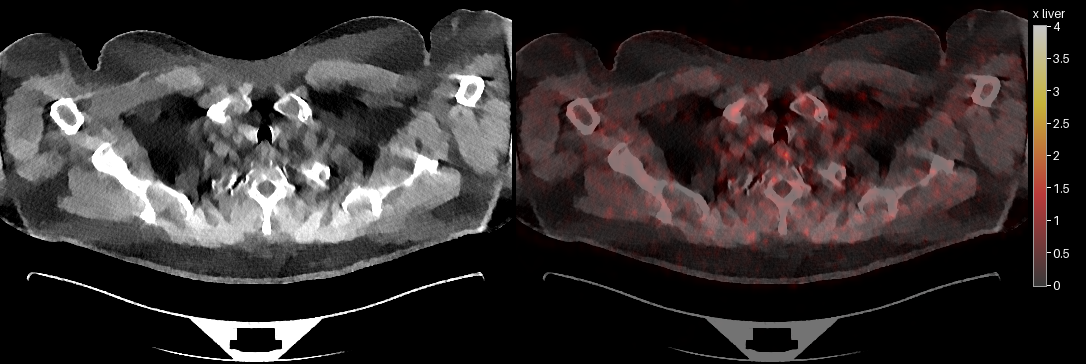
[18F]FDG PET/CT, axial slice; CT on the left, PET fused with CT on the right.
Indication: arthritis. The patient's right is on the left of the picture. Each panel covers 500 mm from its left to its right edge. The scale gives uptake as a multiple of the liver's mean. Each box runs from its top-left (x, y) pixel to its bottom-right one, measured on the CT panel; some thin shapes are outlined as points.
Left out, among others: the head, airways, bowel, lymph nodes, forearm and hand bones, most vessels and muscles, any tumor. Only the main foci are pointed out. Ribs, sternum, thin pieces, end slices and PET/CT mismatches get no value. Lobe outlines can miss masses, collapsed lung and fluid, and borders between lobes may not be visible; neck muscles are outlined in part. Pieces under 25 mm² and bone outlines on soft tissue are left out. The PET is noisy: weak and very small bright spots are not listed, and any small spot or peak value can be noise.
Lower neck and top of the chest.
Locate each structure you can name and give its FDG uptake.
[{"structure": "left thyroid lobe", "location": "(273, 125) to (281, 137)"}, {"structure": "right thyroid lobe", "location": "(239, 125) to (257, 141)"}, {"structure": "left deep back muscles", "location": "(274, 198) to (305, 234)", "uptake": "mean uptake 0.4 times the liver's"}, {"structure": "right deep back muscles", "location": "(229, 198) to (262, 231)", "uptake": "mean uptake 0.4 times the liver's"}, {"structure": "left clavicle", "location": "(276, 94) to (312, 121)", "uptake": "mean uptake 0.7 times the liver's"}, {"structure": "right clavicle", "location": "(207, 95) to (251, 122)", "uptake": "mean uptake 0.6 times the liver's"}, {"structure": "left humerus", "location": "(457, 74) to (484, 105)", "uptake": "mean uptake 0.3 times the liver's"}, {"structure": "right humerus", "location": "(50, 97) to (83, 133)", "uptake": "mean uptake 0.4 times the liver's"}, {"structure": "left scapula", "location": "outline (416, 154) (435, 160) (435, 173) (425, 171) (414, 177) (409, 187) (405, 185) (403, 189) (387, 193) (377, 216) (371, 213) (366, 202) (360, 200) (353, 200) (345, 210) (344, 203) (351, 192) (403, 183) (414, 171)", "uptake": "mean uptake 0.2 times the liver's"}, {"structure": "right scapula", "location": "outline (104, 143) (111, 145) (136, 177) (155, 181) (182, 195) (191, 206) (189, 216) (171, 194) (153, 188) (148, 196) (157, 223) (143, 219) (143, 201) (114, 177) (101, 174) (93, 167) (93, 154)", "uptake": "mean uptake 0.3 times the liver's"}, {"structure": "vertebra", "location": "outline (267, 163) (278, 166) (292, 188) (292, 193) (281, 197) (272, 208) (269, 217) (271, 233) (262, 231) (264, 211) (258, 201) (248, 194) (233, 194) (252, 169)", "uptake": "mean uptake 0.5 times the liver's"}, {"structure": "right rib", "location": "(212, 178) to (233, 191)"}, {"structure": "left rib", "location": "(306, 163) to (330, 185)"}]